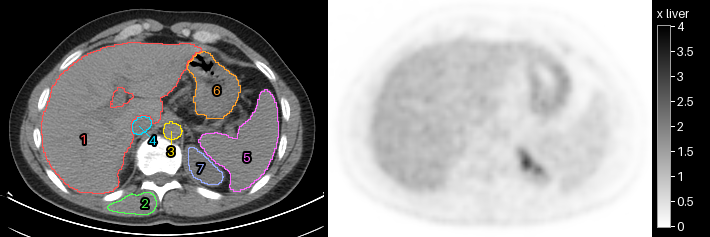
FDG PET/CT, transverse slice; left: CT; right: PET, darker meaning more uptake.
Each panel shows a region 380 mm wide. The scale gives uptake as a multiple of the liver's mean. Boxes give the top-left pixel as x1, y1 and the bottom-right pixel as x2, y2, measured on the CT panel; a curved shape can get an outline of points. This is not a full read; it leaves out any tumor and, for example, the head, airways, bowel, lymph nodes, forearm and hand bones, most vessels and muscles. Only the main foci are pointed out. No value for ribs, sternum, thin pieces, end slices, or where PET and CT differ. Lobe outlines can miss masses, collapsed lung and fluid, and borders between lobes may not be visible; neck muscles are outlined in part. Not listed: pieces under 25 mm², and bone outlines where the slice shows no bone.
Abdominal level.
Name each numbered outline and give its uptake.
1: liver, mean uptake on this slice 1.0 times the whole liver's mean
2: right deep back muscles, mean uptake 0.3 times the liver's
3: aorta, mean uptake 0.8 times the liver's
4: inferior vena cava, mean uptake 0.8 times the liver's
5: spleen, mean uptake 0.7 times the liver's
6: stomach, mean uptake 1.0 times the liver's
7: left kidney, mean uptake 1.7 times the liver's
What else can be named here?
Left adrenal gland: x1=187 y1=129 x2=191 y2=136
Portal and splenic vein: x1=111 y1=88 x2=124 y2=106
Left deep back muscles: x1=164 y1=191 x2=215 y2=214; mean uptake 0.3 times the liver's
Vertebra: x1=139 y1=139 x2=179 y2=174 and outline 172,182 176,182 179,186 167,189 160,199 153,189 142,187 144,183 149,183 160,188
Right ribs: x1=60 y1=52 x2=80 y2=69 and x1=39 y1=89 x2=48 y2=109 and x1=34 y1=129 x2=39 y2=146 and x1=48 y1=171 x2=66 y2=192 and x1=105 y1=190 x2=124 y2=200
Left ribs: x1=257 y1=62 x2=274 y2=79 and x1=282 y1=99 x2=289 y2=120 and x1=279 y1=137 x2=285 y2=157 and x1=250 y1=176 x2=268 y2=193 and x1=196 y1=187 x2=220 y2=198
On PET there is increased uptake at x1=194 y1=155 x2=203 y2=168, in or next to the left kidney (peak uptake 3.0 times the liver's mean).